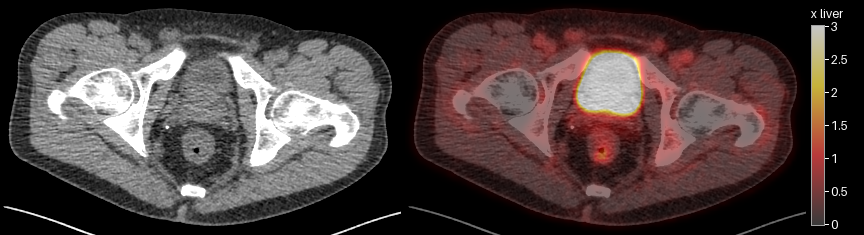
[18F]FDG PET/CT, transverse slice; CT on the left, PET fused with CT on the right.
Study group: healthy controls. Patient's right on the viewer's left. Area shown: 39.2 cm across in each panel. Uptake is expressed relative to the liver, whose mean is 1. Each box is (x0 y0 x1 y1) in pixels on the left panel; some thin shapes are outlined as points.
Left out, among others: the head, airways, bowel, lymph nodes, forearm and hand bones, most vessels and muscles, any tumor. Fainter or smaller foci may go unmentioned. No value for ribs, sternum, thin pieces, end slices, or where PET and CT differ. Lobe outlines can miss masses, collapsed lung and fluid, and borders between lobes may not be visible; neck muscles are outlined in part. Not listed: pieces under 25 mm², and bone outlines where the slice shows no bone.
The slice passes through the pelvis.
| Structure | Location | Uptake |
|---|---|---|
| urinary bladder | (181 57 230 101) | peak above 3 times the liver's mean, the top of the scale |
| left femoral artery | (276 49 288 62) | - |
| right femoral artery | (129 34 140 45) | - |
| left femoral vein | (264 52 277 66) | - |
| right femoral vein | (138 40 151 51) | - |
| left gluteus maximus | outline 356,147 362,149 362,154 354,166 331,179 226,208 218,208 212,203 219,192 244,178 280,171 316,152 345,151 | mean uptake 0.3 times the liver's |
| right gluteus maximus | outline 39,114 53,126 94,138 112,154 157,175 168,187 168,202 156,205 83,166 42,151 33,139 33,124 | mean uptake 0.3 times the liver's |
| right gluteus medius | (33 64 51 102) | - |
| left iliopsoas | (279 57 326 91) | mean uptake 0.3 times the liver's |
| right iliopsoas | (96 34 131 59) | mean uptake 0.3 times the liver's |
| left acetabulum, superior pubic ramus and ischium | outline 233,55 238,55 259,77 275,87 263,113 288,132 288,142 275,152 271,160 261,165 250,165 256,140 256,97 251,89 244,88 236,80 228,57 | mean uptake 0.6 times the liver's |
| right acetabulum, superior pubic ramus and ischium | outline 175,49 185,52 180,67 169,79 161,80 149,90 141,120 141,139 145,146 145,156 142,156 104,121 129,109 141,97 132,72 165,58 | mean uptake 0.4 times the liver's |
| coccyx or lowest sacrum | (181 184 205 195) | - |
| left femur | (272 90 359 146) | mean uptake 0.2 times the liver's |
| right femur | (47 68 133 120) | mean uptake 0.1 times the liver's |
Increased uptake in or close to the urinary bladder lies at (172 51 236 114); peak above 3 times the liver's mean, the top of the scale. The bladder's area of uptake on PET is larger than its outline on the CT.